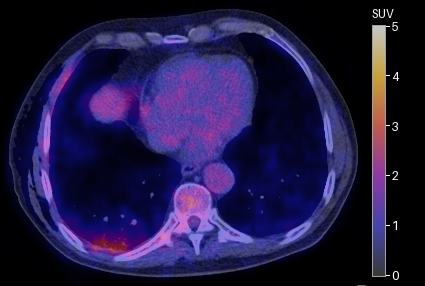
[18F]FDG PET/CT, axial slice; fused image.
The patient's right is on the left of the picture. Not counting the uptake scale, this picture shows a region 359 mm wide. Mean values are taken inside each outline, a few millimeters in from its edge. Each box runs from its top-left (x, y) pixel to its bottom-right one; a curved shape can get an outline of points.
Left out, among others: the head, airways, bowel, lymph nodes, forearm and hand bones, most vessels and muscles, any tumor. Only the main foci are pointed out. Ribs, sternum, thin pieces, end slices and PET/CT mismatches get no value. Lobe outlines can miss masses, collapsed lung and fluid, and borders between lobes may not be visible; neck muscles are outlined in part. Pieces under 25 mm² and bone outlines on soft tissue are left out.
Level of the lung bases and upper abdomen.
On this slice:
- Liver: (92, 90) to (122, 120)
- Lower lobe of the left lung: (218, 116) to (325, 235); mean SUV 0.6
- Lower lobe of the right lung: (51, 121) to (181, 239); mean SUV 0.5
- Middle lobe of the right lung: (51, 50) to (127, 165) and (129, 102) to (137, 120); mean SUV 0.6
- Upper lobe of the left lung: (240, 33) to (319, 128); mean SUV 0.3
- Heart muscle: outline (226, 55) (239, 56) (251, 67) (258, 84) (258, 100) (250, 125) (237, 137) (223, 141) (220, 139) (237, 125) (248, 106) (249, 76) (244, 66) (228, 61) (217, 70) (204, 105) (194, 119) (194, 128) (189, 125) (188, 112) (203, 76); mean SUV 1.2
- Left atrium: (185, 130) to (219, 158); mean SUV 1.5
- Right atrium: (140, 101) to (188, 152); mean SUV 1.4
- Left ventricle: (195, 62) to (248, 138); mean SUV 1.5
- Right ventricle: (152, 53) to (224, 118); mean SUV 1.4
- Aorta: (203, 162) to (234, 194); mean SUV 1.7
- Left paraspinal muscles: (202, 238) to (253, 257); mean SUV 0.9
- Right paraspinal muscles: (148, 239) to (193, 262); mean SUV 1.1
- Sternum: (164, 35) to (187, 42)
- Vertebrae (parts of two levels): (174, 184) to (211, 232) and (189, 233) to (202, 252); mean SUV 2.0
- Right ribs: (45, 116) to (50, 154) and (41, 172) to (51, 197) and outline (172, 213) (176, 223) (162, 244) (137, 257) (124, 260) (115, 258) (148, 243) (162, 230) and (60, 224) to (87, 252)
- Left ribs: outline (271, 29) (287, 40) (291, 48) (301, 56) (313, 79) (313, 85) (294, 56) (276, 41) (265, 37) (271, 33) and (325, 116) to (331, 152) and (323, 172) to (333, 205) and outline (213, 210) (224, 223) (248, 236) (250, 240) (229, 238) (211, 221) (210, 216) and (280, 223) to (310, 243)